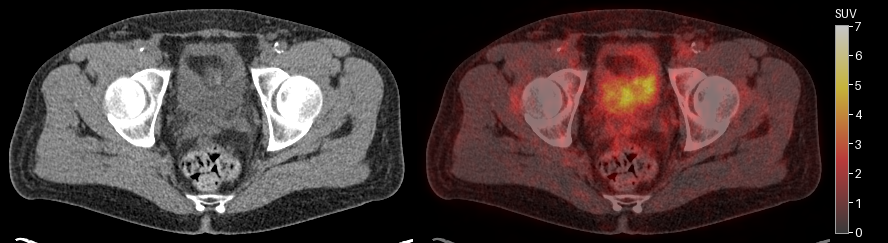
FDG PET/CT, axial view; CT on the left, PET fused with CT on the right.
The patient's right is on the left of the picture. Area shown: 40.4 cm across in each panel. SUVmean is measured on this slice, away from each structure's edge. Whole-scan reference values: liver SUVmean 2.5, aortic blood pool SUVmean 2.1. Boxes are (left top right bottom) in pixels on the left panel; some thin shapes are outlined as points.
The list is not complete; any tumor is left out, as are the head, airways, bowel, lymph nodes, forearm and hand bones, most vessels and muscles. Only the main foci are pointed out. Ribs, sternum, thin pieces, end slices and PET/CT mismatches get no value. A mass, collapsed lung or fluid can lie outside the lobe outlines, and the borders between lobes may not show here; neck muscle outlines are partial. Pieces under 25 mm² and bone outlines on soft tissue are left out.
Pelvic level.
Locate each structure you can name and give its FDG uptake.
Urinary bladder (178 43 245 120): peak SUV 5.6 in this picture. Left femoral artery: (275 40 286 53). Right external iliac or femoral artery at (135 40 144 50). Left external iliac or femoral vein at (261 46 275 62). Right external iliac or femoral vein: (145 45 161 59). Left gluteus maximus, (233 143 364 208), SUVmean about 0.6. Right gluteus maximus outline 47,137 73,152 130,160 146,166 174,188 186,205 181,211 173,211 117,185 51,178 39,165: SUVmean about 0.6. The left gluteus medius is at (325 92 375 150), SUVmean about 0.8. The right gluteus medius is at (44 83 89 150), SUVmean about 0.7. The left gluteus minimus is at outline 345,80 349,82 348,101 341,118 323,138 310,141 316,129 329,116, SUVmean about 0.8. Right gluteus minimus (78 95 117 138): SUVmean about 0.8. Left iliopsoas, (275 43 331 71), SUVmean about 0.7. Right iliopsoas, (90 42 146 68), SUVmean about 0.8. Left hip bone around the acetabulum, (252 68 312 150), SUVmean about 1.2. The right ilium and acetabulum are at (110 68 169 147), SUVmean about 1.1. Sacrum: (187 194 232 211). The left femur is at (276 75 322 122), SUVmean about 0.7. Right femur (104 76 145 119): SUVmean about 0.7.
Increased uptake in or close to the urinary bladder lies at (202 78 236 105); peak SUV 5.6 in this picture.